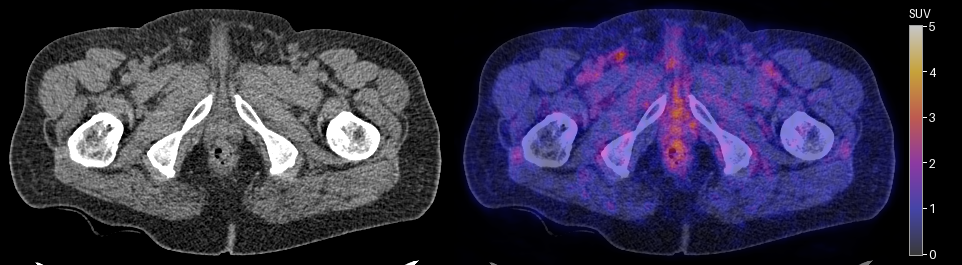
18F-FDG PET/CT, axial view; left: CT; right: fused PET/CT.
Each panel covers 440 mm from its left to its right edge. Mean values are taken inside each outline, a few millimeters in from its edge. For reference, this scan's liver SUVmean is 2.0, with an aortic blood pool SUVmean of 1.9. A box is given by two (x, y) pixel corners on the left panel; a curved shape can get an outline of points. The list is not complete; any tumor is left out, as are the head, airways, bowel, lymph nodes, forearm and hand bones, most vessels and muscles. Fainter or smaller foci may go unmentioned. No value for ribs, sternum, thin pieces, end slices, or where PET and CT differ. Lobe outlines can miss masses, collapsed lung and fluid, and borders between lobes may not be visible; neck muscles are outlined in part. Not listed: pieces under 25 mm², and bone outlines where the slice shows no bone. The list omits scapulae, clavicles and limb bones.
Pelvic level.
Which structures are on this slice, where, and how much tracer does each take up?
| Structure | Location | Uptake |
|---|---|---|
| left gluteus maximus | (248, 165)-(394, 221) | SUVmean about 0.8 |
| right gluteus maximus | (62, 168)-(201, 217) | SUVmean about 0.8 |
| left iliopsoas | (330, 97)-(344, 113) | - |
| right iliopsoas | (102, 95)-(123, 111) | SUVmean about 1.1 |
| left hip bone | outline (235, 96) (248, 104) (266, 130) (284, 137) (296, 148) (296, 158) (284, 172) (271, 173) (272, 163) (265, 140) (240, 116) | SUVmean about 1.1 |
| right hip bone | outline (208, 96) (211, 96) (211, 103) (207, 113) (179, 140) (173, 175) (168, 178) (149, 161) (149, 148) (166, 136) (178, 133) (192, 110) | SUVmean about 1.2 |